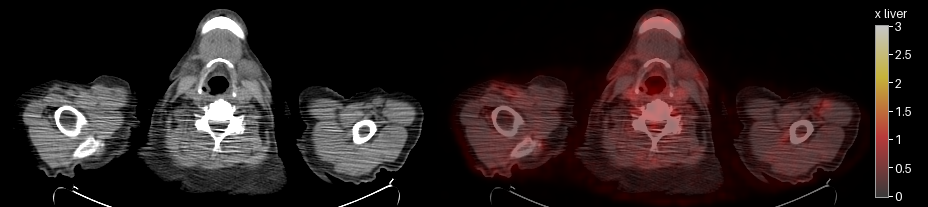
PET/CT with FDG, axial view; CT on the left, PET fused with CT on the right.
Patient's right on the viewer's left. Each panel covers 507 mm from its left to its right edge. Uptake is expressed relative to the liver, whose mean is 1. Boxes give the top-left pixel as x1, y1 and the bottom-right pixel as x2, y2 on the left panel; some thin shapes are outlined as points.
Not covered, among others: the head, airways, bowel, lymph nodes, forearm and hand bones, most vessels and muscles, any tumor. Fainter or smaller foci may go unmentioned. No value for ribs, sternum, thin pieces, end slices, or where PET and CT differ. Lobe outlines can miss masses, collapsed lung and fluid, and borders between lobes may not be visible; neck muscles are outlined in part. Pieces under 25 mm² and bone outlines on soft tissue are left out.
Level of the middle cervical spine.
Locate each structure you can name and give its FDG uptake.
[{"structure": "left paraspinal muscles (part)", "location": "x1=223 y1=139 x2=243 y2=160", "uptake": "about 0.4 x liver"}, {"structure": "right paraspinal muscles (part)", "location": "x1=184 y1=136 x2=208 y2=160", "uptake": "about 0.4 x liver"}, {"structure": "left humerus", "location": "x1=353 y1=119 x2=376 y2=142", "uptake": "about 0.3 x liver"}, {"structure": "right humerus", "location": "x1=55 y1=106 x2=85 y2=135", "uptake": "about 0.3 x liver"}, {"structure": "right scapula", "location": "x1=75 y1=136 x2=97 y2=156"}, {"structure": "cervical vertebrae (parts of two levels)", "location": "x1=210 y1=100 x2=230 y2=109 and x1=196 y1=107 x2=243 y2=151"}]